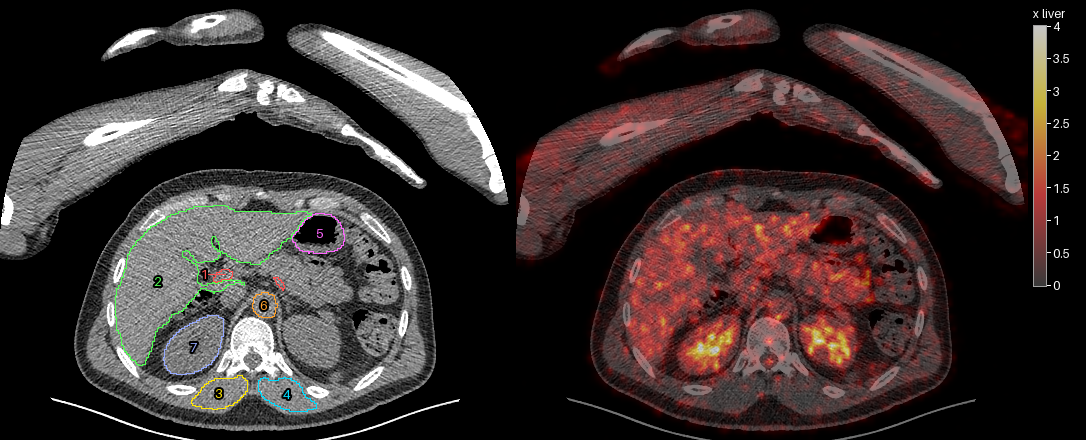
PET/CT with FDG, transverse slice; CT on the left, PET fused with CT on the right.
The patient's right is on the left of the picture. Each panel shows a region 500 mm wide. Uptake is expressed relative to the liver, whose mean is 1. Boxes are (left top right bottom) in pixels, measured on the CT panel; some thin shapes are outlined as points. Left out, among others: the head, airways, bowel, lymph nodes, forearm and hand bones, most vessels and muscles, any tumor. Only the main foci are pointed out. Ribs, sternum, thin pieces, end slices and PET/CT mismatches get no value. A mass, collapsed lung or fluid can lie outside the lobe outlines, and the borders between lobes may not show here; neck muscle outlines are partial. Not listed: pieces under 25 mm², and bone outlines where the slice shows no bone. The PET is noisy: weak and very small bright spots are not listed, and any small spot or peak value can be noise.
The slice passes through the abdomen.
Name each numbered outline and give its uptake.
1: portal and splenic vein
2: liver, here 1.0 times the whole liver's mean
3: right deep back muscles, mean uptake 0.1 times the liver's
4: left deep back muscles, mean uptake 0.1 times the liver's
5: stomach, mean uptake 0.4 times the liver's; in or next to it: peak uptake 2.1 times the liver's mean
6: aorta, mean uptake 0.7 times the liver's
7: right kidney, mean uptake 1.9 times the liver's
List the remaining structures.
Left adrenal gland: (284 297 295 311)
Right adrenal gland: (221 305 232 310)
Gallbladder: (183 251 198 265)
Left kidney: (284 315 340 367); mean uptake 1.9 times the liver's
Pancreas: (261 256 311 304) and (319 311 332 321); mean uptake 0.8 times the liver's
Spleen: (328 361 369 384)
Inferior vena cava: (219 283 244 304); mean uptake 0.8 times the liver's
Left humerus: (486 155 503 191); mean uptake 0.1 times the liver's
Right humerus: (1 196 13 225)
Vertebra: (228 318 276 376); mean uptake 0.4 times the liver's
Right ribs: (141 210 163 228) and (114 260 123 282) and (107 303 113 325) and (118 347 137 376) and (218 351 231 371) and (169 386 194 394)
Left ribs: (363 215 390 242) and (401 267 410 289) and (398 312 407 336) and (276 354 291 374) and (354 367 382 389) and (308 386 327 397)
Increased uptake in or close to the left kidney lies at (288 327 309 353), (308 326 316 334) and (310 332 333 364); highest among them: peak above 4 times the liver's mean, the top of the scale. On PET there is increased uptake at (171 329 216 359), (187 359 190 366) and (198 360 202 368), in or next to the right kidney (highest among them: peak above 4 times the liver's mean, the top of the scale).